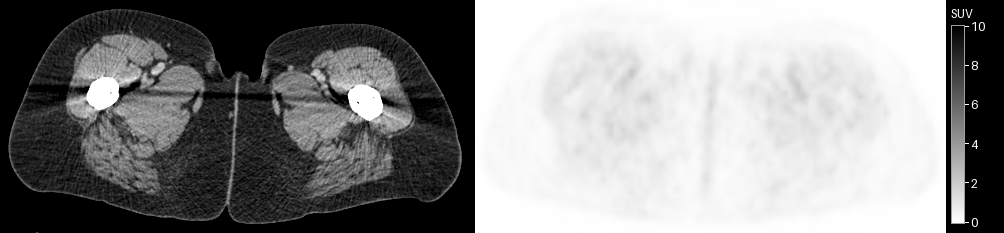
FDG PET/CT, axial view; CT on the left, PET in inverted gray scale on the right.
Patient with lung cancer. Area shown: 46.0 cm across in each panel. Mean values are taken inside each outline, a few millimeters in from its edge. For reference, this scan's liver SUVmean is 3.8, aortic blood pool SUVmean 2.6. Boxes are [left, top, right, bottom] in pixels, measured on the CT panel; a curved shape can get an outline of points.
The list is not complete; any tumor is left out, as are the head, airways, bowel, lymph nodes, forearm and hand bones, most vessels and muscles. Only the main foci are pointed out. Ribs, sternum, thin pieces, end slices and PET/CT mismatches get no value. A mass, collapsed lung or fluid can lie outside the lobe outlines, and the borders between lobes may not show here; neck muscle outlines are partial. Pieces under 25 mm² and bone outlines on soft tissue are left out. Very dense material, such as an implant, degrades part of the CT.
Upper thighs.
Left gluteus maximus, [315, 137, 384, 192], SUVmean 0.6. The right gluteus maximus is at [86, 128, 154, 187], SUVmean 0.8. Left femur [348, 84, 382, 119]: SUVmean 0.8. Right femur [86, 77, 118, 109]: SUVmean 0.8.